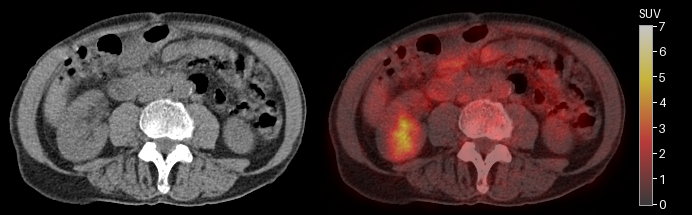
PET/CT with FDG, axial view; left: CT; right: fused PET/CT.
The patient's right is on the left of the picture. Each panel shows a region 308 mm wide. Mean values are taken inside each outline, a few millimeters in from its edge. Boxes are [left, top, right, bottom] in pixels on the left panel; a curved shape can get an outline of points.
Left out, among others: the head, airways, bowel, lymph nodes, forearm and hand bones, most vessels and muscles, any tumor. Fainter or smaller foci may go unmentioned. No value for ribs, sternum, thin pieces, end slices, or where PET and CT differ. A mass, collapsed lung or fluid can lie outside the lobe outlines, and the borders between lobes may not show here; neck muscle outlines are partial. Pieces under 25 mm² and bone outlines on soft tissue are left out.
The slice passes through the abdomen.
On this slice:
Left kidney: [224, 120, 253, 153]
Right kidney: [56, 89, 106, 159]; SUVmean about 2.5
Liver: [44, 79, 66, 125]
Stomach: [130, 25, 176, 56]; SUVmean about 0.8
Aorta: [173, 80, 191, 96]; SUVmean about 1.8
Inferior vena cava: [140, 89, 160, 101]
Left deep back muscles: [173, 160, 229, 198]; SUVmean about 0.8
Right deep back muscles: [92, 160, 154, 196]; SUVmean about 0.6
Left psoas: [192, 105, 217, 147]; SUVmean about 1.0
Right psoas: [109, 103, 139, 144]; SUVmean about 0.7
Vertebrae (parts of two levels): [140, 99, 192, 139] and [138, 142, 154, 159] and [177, 145, 191, 161] and outline 150,149 154,149 163,162 177,149 185,159 178,159 169,168 166,174 166,192 158,189 160,173 157,165 151,159 144,159; SUVmean about 1.8
On PET there is increased uptake at [78, 121, 89, 147], in or next to the right kidney (peak SUV 4.9 in this picture).